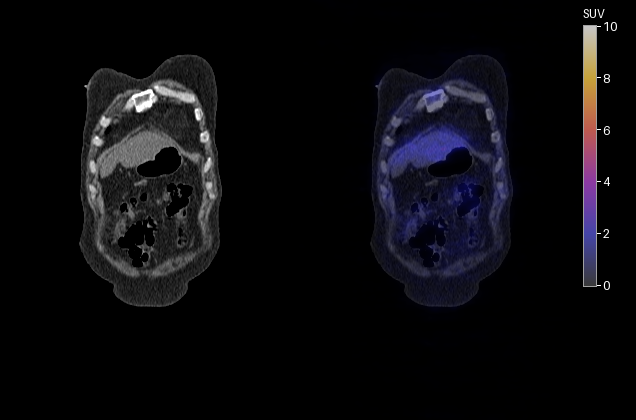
18F-FDG PET/CT, coronal view; left: CT; right: fused PET/CT.
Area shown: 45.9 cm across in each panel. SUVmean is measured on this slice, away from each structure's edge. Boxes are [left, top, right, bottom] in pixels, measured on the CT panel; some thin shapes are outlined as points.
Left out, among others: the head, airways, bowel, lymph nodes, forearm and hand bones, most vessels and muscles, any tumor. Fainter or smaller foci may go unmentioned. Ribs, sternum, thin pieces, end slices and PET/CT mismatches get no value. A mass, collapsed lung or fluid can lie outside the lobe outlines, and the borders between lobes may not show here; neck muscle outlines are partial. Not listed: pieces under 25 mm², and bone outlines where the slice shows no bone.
The plane lies in the front part of the trunk.
Liver [100, 131, 172, 177]: SUVmean about 1.6. Stomach, [136, 146, 182, 177], SUVmean about 0.2, well below the liver. Sternum at [131, 88, 153, 111]. The left rib is at [197, 109, 201, 119].